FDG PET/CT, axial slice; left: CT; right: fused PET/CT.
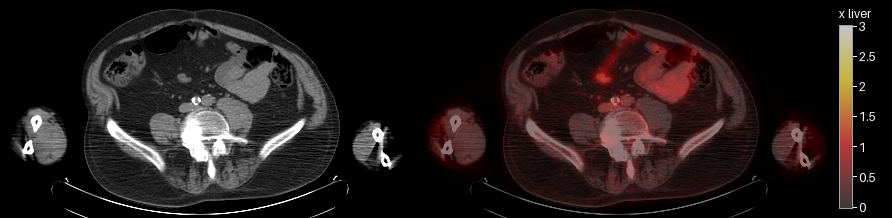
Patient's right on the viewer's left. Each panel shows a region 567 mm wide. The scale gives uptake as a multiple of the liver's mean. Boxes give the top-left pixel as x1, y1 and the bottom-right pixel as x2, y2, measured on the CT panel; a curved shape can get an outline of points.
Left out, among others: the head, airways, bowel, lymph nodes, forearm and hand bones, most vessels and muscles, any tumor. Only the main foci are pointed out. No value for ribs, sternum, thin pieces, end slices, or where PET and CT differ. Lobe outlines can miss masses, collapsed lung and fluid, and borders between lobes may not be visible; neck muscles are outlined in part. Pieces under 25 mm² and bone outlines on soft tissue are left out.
Level of the iliac crests.
Left common iliac artery at x1=201 y1=95 x2=214 y2=104. The right common iliac artery is at x1=192 y1=96 x2=200 y2=104. Right common iliac vein at x1=181 y1=104 x2=189 y2=110. Left deep back muscles x1=217 y1=156 x2=257 y2=187: mean uptake 0.2 times the liver's. Right deep back muscles x1=166 y1=160 x2=206 y2=191: mean uptake 0.2 times the liver's. Right gluteus medius: x1=117 y1=144 x2=145 y2=161. The left psoas is at x1=218 y1=99 x2=250 y2=131, mean uptake 0.2 times the liver's. Right psoas, x1=151 y1=114 x2=178 y2=142, mean uptake 0.2 times the liver's. The left ilium is at outline 300,121 303,122 302,126 295,134 263,156 261,152 270,140, mean uptake 0.3 times the liver's. The right ilium is at outline 110,120 128,136 156,152 163,163 162,168 159,169 140,152 114,137 107,127, mean uptake 0.3 times the liver's. The vertebrae (parts of two levels) are at x1=183 y1=111 x2=246 y2=157 and x1=213 y1=146 x2=223 y2=156 and x1=197 y1=149 x2=207 y2=160 and x1=208 y1=161 x2=214 y2=175, mean uptake 0.4 times the liver's.